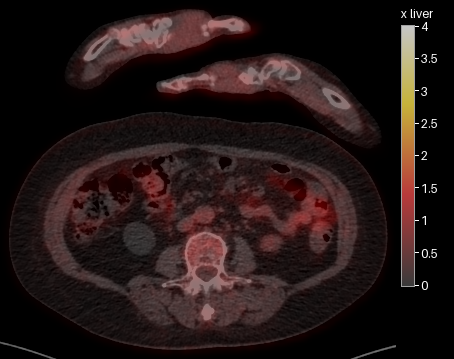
18F-FDG PET/CT, axial view; fused image.
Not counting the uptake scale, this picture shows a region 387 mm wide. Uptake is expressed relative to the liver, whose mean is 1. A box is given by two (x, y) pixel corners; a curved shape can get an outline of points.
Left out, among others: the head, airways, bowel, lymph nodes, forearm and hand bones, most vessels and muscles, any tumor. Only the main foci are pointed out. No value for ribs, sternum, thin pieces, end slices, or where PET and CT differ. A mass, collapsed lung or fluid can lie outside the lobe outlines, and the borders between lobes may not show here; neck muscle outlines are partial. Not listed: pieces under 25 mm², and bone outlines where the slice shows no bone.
Abdominal level.
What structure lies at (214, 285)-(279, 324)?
Left deep back muscles, mean uptake 0.2 times the liver's.
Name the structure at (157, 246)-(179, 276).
Right psoas, mean uptake 0.2 times the liver's.
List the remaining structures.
Aorta: (193, 205)-(214, 223); mean uptake 0.6 times the liver's
Left kidney: (260, 234)-(283, 252)
Right deep back muscles: (136, 289)-(201, 325); mean uptake 0.2 times the liver's
Inferior vena cava: (177, 216)-(192, 232)
Vertebrae (parts of two levels): outline (200, 232) (210, 232) (224, 242) (222, 268) (229, 277) (250, 281) (236, 281) (230, 288) (212, 282) (205, 285) (207, 290) (197, 282) (187, 294) (179, 285) (163, 285) (188, 273) (186, 243) and (212, 283)-(221, 290) and (192, 285)-(201, 294) and (202, 305)-(213, 319); mean uptake 0.7 times the liver's
Left psoas: (232, 240)-(253, 273); mean uptake 0.2 times the liver's
Right kidney: (132, 237)-(154, 255)